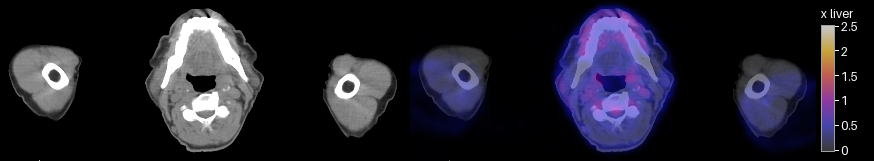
18F-FDG PET/CT, transverse slice; left: CT; right: fused PET/CT.
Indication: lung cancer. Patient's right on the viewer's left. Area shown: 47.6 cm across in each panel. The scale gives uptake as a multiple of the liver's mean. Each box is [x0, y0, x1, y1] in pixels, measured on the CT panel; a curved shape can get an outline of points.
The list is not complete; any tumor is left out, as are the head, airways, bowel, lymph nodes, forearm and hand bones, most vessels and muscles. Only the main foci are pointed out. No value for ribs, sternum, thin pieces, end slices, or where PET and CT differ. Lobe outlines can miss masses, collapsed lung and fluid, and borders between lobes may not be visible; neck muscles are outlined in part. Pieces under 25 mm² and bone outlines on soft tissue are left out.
Level of the middle cervical spine.
Outlined structures:
Left humerus: [335, 73, 360, 98]; about 0.2 x liver
Right humerus: [42, 62, 67, 88]; about 0.2 x liver
Cervical vertebrae (parts of two levels): [193, 93, 217, 109] and outline 216,99 216,105 218,107 224,106 228,113 216,115 208,125 192,116 185,118 183,112 186,109 192,110 193,105 198,109 194,112 199,118 210,118 216,110 211,108 and [187, 117, 194, 120]